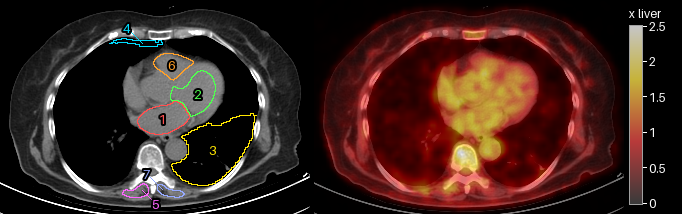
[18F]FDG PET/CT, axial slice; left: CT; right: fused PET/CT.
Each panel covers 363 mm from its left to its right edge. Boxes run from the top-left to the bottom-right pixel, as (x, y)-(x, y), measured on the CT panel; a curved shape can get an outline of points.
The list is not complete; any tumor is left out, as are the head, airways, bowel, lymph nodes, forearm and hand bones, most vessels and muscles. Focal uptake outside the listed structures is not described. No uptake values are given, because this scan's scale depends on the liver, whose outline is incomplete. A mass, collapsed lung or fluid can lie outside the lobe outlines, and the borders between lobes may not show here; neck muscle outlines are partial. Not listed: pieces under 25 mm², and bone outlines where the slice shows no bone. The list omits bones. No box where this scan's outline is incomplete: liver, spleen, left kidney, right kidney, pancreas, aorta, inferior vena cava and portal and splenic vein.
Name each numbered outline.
1: left atrium
2: left ventricle
3: lower lobe of the left lung
4: upper lobe of the right lung
5: right paraspinal muscles
6: right ventricle
7: left paraspinal muscles
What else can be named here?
Lower lobe of the right lung: (53, 99)-(147, 185)
Middle lobe of the right lung: (57, 42)-(161, 117)
Upper lobe of the left lung: outline (195, 36) (205, 36) (220, 44) (247, 68) (256, 86) (256, 114) (239, 114) (220, 124) (209, 122) (225, 101) (225, 75) (211, 58) (182, 51) (168, 42)
Heart muscle: outline (204, 62) (213, 64) (219, 70) (223, 81) (223, 94) (219, 106) (210, 117) (193, 122) (191, 117) (203, 112) (214, 98) (214, 78) (206, 70) (200, 69) (182, 87) (174, 85) (173, 81) (194, 63)
Right atrium: (123, 66)-(144, 108)